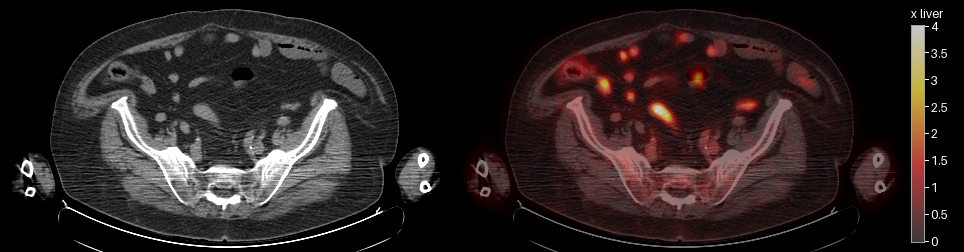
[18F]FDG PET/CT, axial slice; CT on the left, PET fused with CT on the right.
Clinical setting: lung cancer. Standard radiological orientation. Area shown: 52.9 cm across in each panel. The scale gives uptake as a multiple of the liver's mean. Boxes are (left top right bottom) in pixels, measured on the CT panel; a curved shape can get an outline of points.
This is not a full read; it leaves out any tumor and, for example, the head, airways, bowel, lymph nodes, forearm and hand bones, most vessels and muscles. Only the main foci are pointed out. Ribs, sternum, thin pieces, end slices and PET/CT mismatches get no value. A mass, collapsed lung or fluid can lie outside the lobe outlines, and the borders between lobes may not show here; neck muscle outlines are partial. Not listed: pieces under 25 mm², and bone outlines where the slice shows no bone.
The slice passes through the pelvis.
The left iliac artery is at (278 117 289 124). The right iliac artery is at (158 111 164 117). Left iliac vein at (253 140 263 152). Right iliac vein: (180 122 188 133). The left deep back muscles are at (229 204 249 216). The right deep back muscles are at (194 200 218 216), mean uptake 0.3 times the liver's. Left gluteus maximus (262 179 335 217): mean uptake 0.3 times the liver's. Right gluteus maximus (122 176 180 212): mean uptake 0.3 times the liver's. Left gluteus medius outline 339,120 345,126 348,140 345,167 340,171 315,175 283,188 284,181 292,171 324,148 334,124: mean uptake 0.3 times the liver's. The right gluteus medius is at outline 106,122 113,126 120,141 131,152 160,171 163,176 161,185 131,171 118,169 105,160 101,151 100,130, mean uptake 0.3 times the liver's. Left gluteus minimus: outline 330,111 334,111 337,118 325,141 315,152 305,157 315,144. Right gluteus minimus at outline 114,114 120,119 125,132 139,151 130,147 123,140 115,122. Left iliopsoas, outline 317,105 320,106 319,112 302,142 289,151 276,147 272,140 274,132 280,128 290,132 296,130 309,111, mean uptake 0.3 times the liver's. Right iliopsoas, (133 114 175 149), mean uptake 0.4 times the liver's. Left ilium outline 326,99 334,101 335,106 327,113 314,145 291,165 269,199 258,204 256,197 271,161 270,154 276,150 286,153 298,147 308,135: mean uptake 0.5 times the liver's. Right ilium, outline 123,97 137,133 145,144 159,151 168,148 177,150 176,160 186,176 189,194 187,203 181,202 174,194 156,160 128,136 120,114 111,106, mean uptake 0.7 times the liver's. Sacrum (177 152 270 208): mean uptake 0.6 times the liver's.
There is also increased uptake at (145 79 153 89) and (239 73 246 82) (brightest of these: peak uptake 3.3 times the liver's mean), outside the named organs. Uptake is also increased at (197 103 216 121) (peak over 4 x liver, where the scale ends).